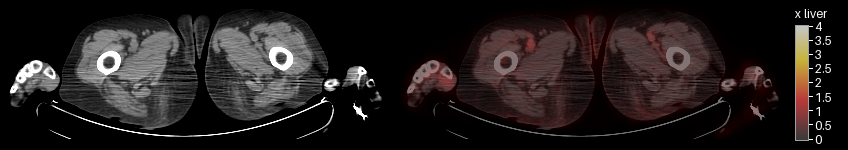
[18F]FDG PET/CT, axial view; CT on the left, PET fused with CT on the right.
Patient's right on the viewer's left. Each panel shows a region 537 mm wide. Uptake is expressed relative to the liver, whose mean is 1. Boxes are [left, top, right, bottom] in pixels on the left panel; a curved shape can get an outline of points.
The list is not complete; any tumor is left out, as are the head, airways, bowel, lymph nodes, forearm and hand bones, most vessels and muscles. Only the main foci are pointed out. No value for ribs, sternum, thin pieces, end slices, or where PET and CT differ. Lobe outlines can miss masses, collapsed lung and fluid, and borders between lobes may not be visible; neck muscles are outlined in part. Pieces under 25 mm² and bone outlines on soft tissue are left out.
Level of the upper thighs, below the pelvic bones.
On this slice:
- Left gluteus maximus: [256, 79, 293, 106]; mean uptake 0.2 times the liver's
- Right gluteus maximus: [105, 85, 144, 114]; mean uptake 0.2 times the liver's
- Left femur: [269, 46, 292, 70]; mean uptake 0.2 times the liver's
- Right femur: [97, 51, 120, 74]; mean uptake 0.3 times the liver's